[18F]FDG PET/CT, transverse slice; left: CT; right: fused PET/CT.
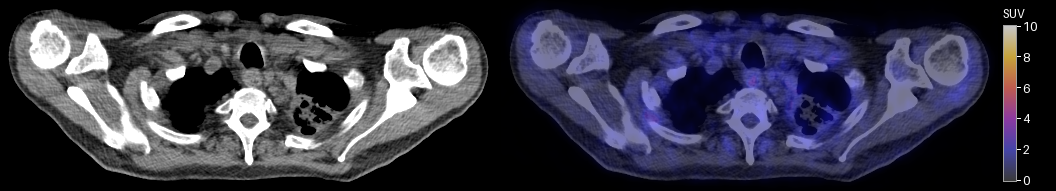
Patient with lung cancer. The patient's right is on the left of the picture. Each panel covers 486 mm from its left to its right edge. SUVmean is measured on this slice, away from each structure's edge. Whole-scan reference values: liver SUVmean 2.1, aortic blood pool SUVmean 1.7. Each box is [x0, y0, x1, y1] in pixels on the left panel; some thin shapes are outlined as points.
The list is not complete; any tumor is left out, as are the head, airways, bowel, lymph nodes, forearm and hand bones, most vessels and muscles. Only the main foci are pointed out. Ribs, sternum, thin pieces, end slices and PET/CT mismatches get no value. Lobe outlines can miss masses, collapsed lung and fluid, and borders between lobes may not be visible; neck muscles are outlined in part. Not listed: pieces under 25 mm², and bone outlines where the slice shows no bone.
Level of the thoracic inlet.
Upper lobe of the left lung, [298, 73, 355, 109], mean SUV 0.6, well below the liver. The upper lobe of the right lung is at [168, 70, 233, 130], mean SUV 0.6, well below the liver. Left paraspinal muscles [255, 133, 284, 161]: mean SUV 1.2. The right paraspinal muscles are at [208, 128, 240, 158], mean SUV 1.3. Left clavicle [286, 20, 331, 36]: mean SUV 0.9. The right clavicle is at [154, 15, 200, 33], mean SUV 0.9. Left humerus [422, 35, 468, 86]: mean SUV 0.5. Right humerus, [29, 20, 71, 69], mean SUV 0.8. Left scapula outline 401,37 408,38 406,55 412,63 420,65 431,88 416,88 412,106 394,114 359,139 341,161 339,157 351,141 373,126 386,110 390,88 385,75 386,58: mean SUV 0.8. Right scapula, outline 73,86 81,86 97,113 109,126 117,127 121,117 120,105 106,87 112,88 123,100 132,127 145,137 148,151 141,144 126,144 121,148 110,145 94,116 69,95 68,89 and [64, 32, 107, 75], mean SUV 1.0. Vertebrae (parts of two levels) [235, 88, 264, 98] and outline 258,98 264,101 265,118 270,124 254,136 251,163 248,163 243,141 223,119 231,117 234,99 244,102: mean SUV 1.5. The right ribs are at [166, 67, 184, 80] and [141, 84, 159, 109] and [219, 100, 230, 111] and outline 149,122 180,135 200,136 201,139 188,143 169,140 158,134. Left ribs: [305, 61, 325, 70] and [345, 71, 362, 87] and [268, 101, 274, 111] and [343, 102, 365, 132] and [285, 135, 320, 149].